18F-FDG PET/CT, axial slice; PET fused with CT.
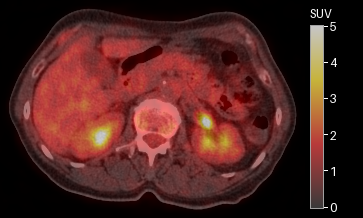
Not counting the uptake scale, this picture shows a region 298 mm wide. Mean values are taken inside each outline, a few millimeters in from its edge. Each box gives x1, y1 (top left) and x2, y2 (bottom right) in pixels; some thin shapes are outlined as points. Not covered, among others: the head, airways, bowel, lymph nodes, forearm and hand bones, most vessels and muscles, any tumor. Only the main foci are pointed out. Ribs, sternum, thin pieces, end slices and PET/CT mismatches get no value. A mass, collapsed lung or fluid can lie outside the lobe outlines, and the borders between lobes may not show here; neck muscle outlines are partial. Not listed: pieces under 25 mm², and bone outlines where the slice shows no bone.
Abdomen.
Structures:
- Gallbladder: x1=78 y1=50 x2=114 y2=85; SUVmean about 1.2
- Left kidney: x1=191 y1=123 x2=244 y2=162; SUVmean about 2.2
- Right kidney: x1=69 y1=113 x2=124 y2=158; SUVmean about 2.6
- Liver: x1=32 y1=34 x2=113 y2=153 and x1=102 y1=37 x2=156 y2=56; SUVmean about 1.8
- Pancreas: x1=132 y1=54 x2=190 y2=84; SUVmean about 1.5
- Stomach: x1=169 y1=40 x2=190 y2=52
- Aorta: x1=160 y1=80 x2=181 y2=99; SUVmean about 1.4
- Inferior vena cava: x1=122 y1=86 x2=145 y2=99
- Left deep back muscles: x1=157 y1=159 x2=218 y2=195; SUVmean about 0.6
- Right deep back muscles: x1=77 y1=156 x2=147 y2=187; SUVmean about 0.6
- Left psoas: x1=179 y1=131 x2=185 y2=142
- Right psoas: x1=125 y1=122 x2=131 y2=136
- Vertebra: x1=117 y1=100 x2=181 y2=164; SUVmean about 1.9
- Right ribs: x1=32 y1=60 x2=44 y2=76 and x1=25 y1=102 x2=28 y2=118 and x1=42 y1=145 x2=51 y2=158 and x1=71 y1=162 x2=82 y2=165
- Left ribs: x1=260 y1=71 x2=270 y2=82 and x1=276 y1=108 x2=281 y2=122 and x1=252 y1=151 x2=264 y2=167 and x1=222 y1=173 x2=234 y2=176
Increased uptake in or close to the left kidney lies at x1=201 y1=117 x2=210 y2=127; peak over SUV 5, where the scale ends. Increased uptake in or close to the right kidney lies at x1=94 y1=130 x2=107 y2=144; peak over SUV 5, where the scale ends.